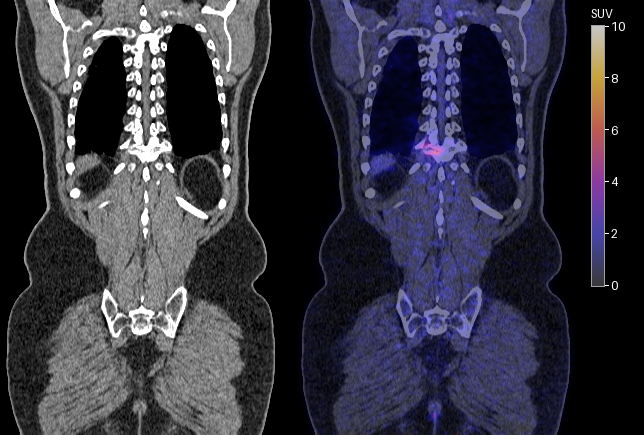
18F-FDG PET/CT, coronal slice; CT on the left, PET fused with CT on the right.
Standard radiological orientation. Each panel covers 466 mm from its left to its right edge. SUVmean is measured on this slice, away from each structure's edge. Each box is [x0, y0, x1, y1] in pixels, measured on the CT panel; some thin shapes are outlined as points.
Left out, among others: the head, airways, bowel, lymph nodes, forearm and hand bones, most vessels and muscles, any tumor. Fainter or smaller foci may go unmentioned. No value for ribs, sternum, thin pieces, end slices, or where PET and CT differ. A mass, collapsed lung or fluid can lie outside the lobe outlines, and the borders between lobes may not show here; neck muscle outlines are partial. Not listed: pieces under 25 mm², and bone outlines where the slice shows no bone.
The plane lies in the back part of the trunk.
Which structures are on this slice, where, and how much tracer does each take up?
The liver is at [76, 156, 96, 170]. The left lower lobe is at [165, 41, 221, 156], SUVmean 0.5. Right lower lobe, [74, 62, 125, 155], SUVmean 0.6. The left upper lobe is at [170, 24, 200, 42]. Right upper lobe [90, 37, 122, 65]: SUVmean 0.8. Left deep back muscles [145, 171, 198, 308] and [147, 0, 166, 25]: SUVmean 1.0. Right deep back muscles [92, 167, 141, 312] and [120, 0, 140, 31] and [127, 157, 133, 160]: SUVmean 1.0. The left gluteus maximus is at [156, 300, 238, 434], SUVmean 0.8. Right gluteus maximus [43, 294, 125, 434]: SUVmean 0.7. Left ilium [165, 287, 185, 335]: SUVmean 1.3. Right ilium, [101, 289, 116, 321], SUVmean 1.3. Sacrum [111, 306, 172, 336]: SUVmean 1.2. Left scapula outline 229,0 234,0 234,5 225,21 225,27 230,37 230,63 226,68 229,59 229,43 223,19 217,14 203,12 202,9 206,6 212,9 224,9: SUVmean 1.0. The right scapula is at outline 48,0 53,0 58,14 66,26 76,28 83,22 89,22 82,29 68,29 65,34 68,60 67,76 65,76 64,70 63,30 60,22 52,16, SUVmean 0.9. Vertebrae (parts of 14 levels) [140, 6, 145, 16] and [161, 11, 166, 18] and [139, 21, 150, 31] and [137, 26, 162, 44] and [125, 28, 134, 38] and [149, 43, 158, 53] and [131, 45, 143, 57] and [134, 56, 141, 66] and [151, 58, 156, 68] and [135, 71, 140, 83] and [151, 75, 154, 83] and [135, 92, 140, 100] and [151, 92, 154, 100] and [135, 109, 140, 117] and [151, 109, 154, 117] and [132, 120, 141, 143] and [149, 124, 157, 134] and [128, 137, 164, 160] and [128, 163, 134, 171] and [155, 163, 162, 170] and [142, 167, 148, 181] and [144, 191, 147, 201] and [141, 208, 147, 224] and [143, 229, 146, 233]: SUVmean 1.3 outside the focus. Right ribs at [93, 28, 123, 38] and [123, 43, 130, 51] and [83, 47, 91, 57] and [124, 58, 132, 66] and [78, 66, 84, 76] and [127, 71, 133, 80] and [74, 82, 80, 91] and [128, 86, 134, 96] and [70, 97, 75, 108] and [128, 103, 134, 113] and [68, 114, 73, 126] and [125, 122, 133, 130] and [67, 135, 73, 147] and [121, 141, 128, 149] and [66, 163, 73, 173] and [115, 163, 123, 173] and [71, 187, 78, 196]. The left ribs are at [196, 24, 205, 31] and [164, 26, 170, 33] and [207, 41, 213, 50] and [160, 43, 166, 50] and [157, 58, 163, 66] and [212, 58, 218, 68] and [157, 71, 162, 83] and [215, 75, 221, 85] and [156, 84, 162, 96] and [218, 94, 224, 104] and [156, 103, 162, 113] and [221, 114, 225, 126] and [157, 122, 164, 130] and [222, 139, 228, 151] and [162, 141, 170, 151] and [166, 163, 172, 171] and [223, 165, 228, 177] and outline 177,197 180,197 206,216 198,216 191,211 188,211 179,203 and [219, 199, 225, 207].
A focus of increased uptake lies in the spine, at [134, 148, 145, 155]; peak SUV 5.2 in this picture.